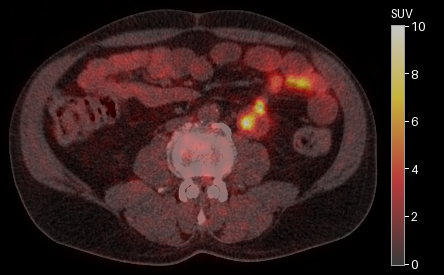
PET/CT with FDG, axial slice; PET fused with CT.
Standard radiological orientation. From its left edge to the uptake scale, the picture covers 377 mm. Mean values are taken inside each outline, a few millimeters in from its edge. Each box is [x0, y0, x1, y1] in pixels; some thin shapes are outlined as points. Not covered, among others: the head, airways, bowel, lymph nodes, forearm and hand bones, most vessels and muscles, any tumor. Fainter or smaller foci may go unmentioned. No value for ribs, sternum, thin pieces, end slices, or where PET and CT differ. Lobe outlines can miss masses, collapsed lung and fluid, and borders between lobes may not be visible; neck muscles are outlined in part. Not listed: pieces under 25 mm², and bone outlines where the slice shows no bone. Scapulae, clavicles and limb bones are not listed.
The slice passes through the abdomen.
The aorta is at [197, 104, 219, 123], SUVmean about 1.3. Inferior vena cava at [167, 119, 182, 129]. Left deep back muscles, [210, 194, 270, 240], SUVmean about 1.1. Right deep back muscles [128, 197, 195, 243]: SUVmean about 0.9. Left psoas [236, 137, 267, 183]: SUVmean about 1.0. The right psoas is at [136, 137, 169, 183], SUVmean about 1.1. The vertebrae (parts of two levels) are at [168, 124, 235, 201] and [183, 124, 190, 129] and [187, 185, 198, 196] and [208, 185, 218, 196] and [199, 211, 204, 223].
Further areas of uptake in the abdomen or pelvis: [239, 100, 265, 130], [284, 75, 312, 91] and [273, 76, 278, 87]; brightest of these: peak over SUV 10, where the scale ends.